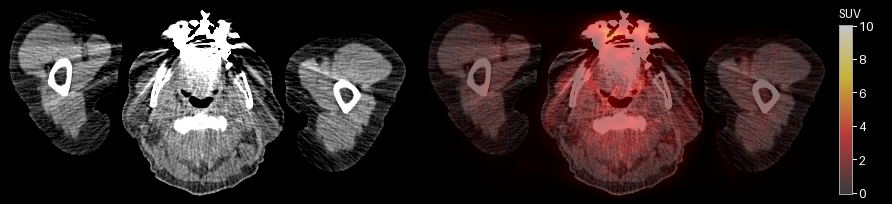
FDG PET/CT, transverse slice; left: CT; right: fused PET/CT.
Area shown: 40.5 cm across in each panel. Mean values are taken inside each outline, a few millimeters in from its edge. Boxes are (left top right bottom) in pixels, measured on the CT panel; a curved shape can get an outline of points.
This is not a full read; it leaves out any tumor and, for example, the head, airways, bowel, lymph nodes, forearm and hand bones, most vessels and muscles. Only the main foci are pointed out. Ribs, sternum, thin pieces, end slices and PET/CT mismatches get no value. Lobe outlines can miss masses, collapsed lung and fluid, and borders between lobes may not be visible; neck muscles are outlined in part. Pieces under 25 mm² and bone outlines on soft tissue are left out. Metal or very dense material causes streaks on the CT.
Level of the upper cervical spine.
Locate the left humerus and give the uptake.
At (334 79 359 112); mean SUV 0.9.
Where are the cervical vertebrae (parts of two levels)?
At (179 115 217 132) and (219 116 226 129) and (175 119 178 129).
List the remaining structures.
Right humerus: (48 57 71 96); mean SUV 0.9
An area of increased uptake lies at the level of the upper neck, over 4 cm in front of the spine, near the midline, covering (172 23 229 51); SUV up to 5.1 here. Focal uptake at the level of the upper neck, over 4 cm in front of the spine, near the midline, at (198 52 211 58): SUV up to 3.6 here. A focus of increased uptake lies at the level of the upper neck, right of the midline, in front of the spine, at (183 102 189 110); SUV up to 3.4 here. There is a focus of increased uptake at the level of the upper neck, near the midline, in front of the spine (SUV up to 3.3 here), at (195 88 199 93).